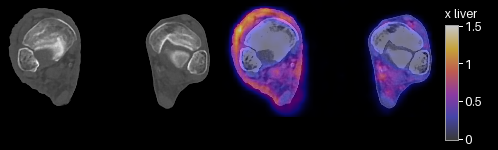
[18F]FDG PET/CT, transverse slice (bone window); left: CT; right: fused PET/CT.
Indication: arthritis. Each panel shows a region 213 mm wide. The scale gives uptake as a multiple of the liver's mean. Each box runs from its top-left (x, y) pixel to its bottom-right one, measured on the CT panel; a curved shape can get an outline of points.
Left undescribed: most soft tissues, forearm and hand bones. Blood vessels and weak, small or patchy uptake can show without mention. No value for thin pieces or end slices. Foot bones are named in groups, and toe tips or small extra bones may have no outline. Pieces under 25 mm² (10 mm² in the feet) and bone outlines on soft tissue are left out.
The slice passes through the ankles or feet.
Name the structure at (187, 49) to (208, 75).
Left fibula, mean uptake 0.1 times the liver's.
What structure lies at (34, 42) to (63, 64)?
Right tarsal bones.
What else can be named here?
Left tibia: (150, 23) to (200, 51); mean uptake 0.1 times the liver's
Right tibia: (23, 19) to (76, 53); mean uptake 0.1 times the liver's
Right fibula: (17, 46) to (40, 71); mean uptake 0.1 times the liver's
Left tarsal bones: (159, 40) to (192, 68)
Focal uptake in the right ankle or foot, next to the right tibia, at (12, 8) to (54, 53): peak uptake 1.4 times the liver's mean. Focal uptake in the right ankle or foot, next to the right tibia, at (56, 13) to (67, 21): peak uptake 0.9 times the liver's mean. A blood vessel, other physiologic uptake, inflammation or a lesion can look like this.